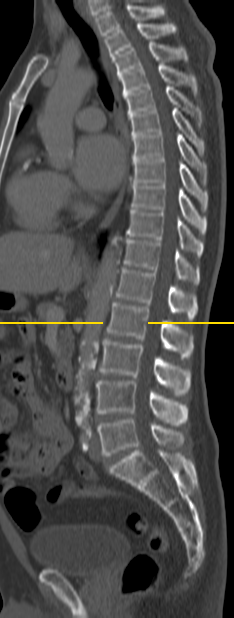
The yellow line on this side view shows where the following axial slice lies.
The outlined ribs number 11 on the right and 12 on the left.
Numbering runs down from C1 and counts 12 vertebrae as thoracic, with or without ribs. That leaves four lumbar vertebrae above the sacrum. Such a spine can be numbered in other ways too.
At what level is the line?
The line runs through the body of L1.
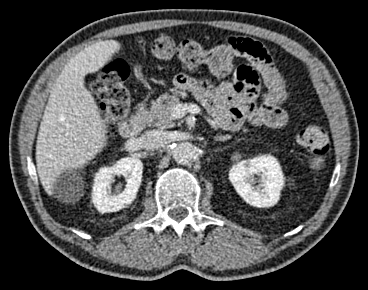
Axial CT, soft-tissue window.
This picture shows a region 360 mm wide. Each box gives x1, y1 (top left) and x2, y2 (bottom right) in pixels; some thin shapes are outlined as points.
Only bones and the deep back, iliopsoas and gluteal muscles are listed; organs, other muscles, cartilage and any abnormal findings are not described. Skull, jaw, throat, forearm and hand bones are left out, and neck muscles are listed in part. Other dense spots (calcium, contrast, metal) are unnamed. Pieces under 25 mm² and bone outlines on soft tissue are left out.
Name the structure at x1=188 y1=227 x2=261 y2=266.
Left deep back muscles.
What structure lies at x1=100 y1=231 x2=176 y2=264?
Right deep back muscles.
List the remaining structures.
Right psoas: x1=145 y1=196 x2=153 y2=214
L1 vertebra: x1=135 y1=168 x2=222 y2=235
Left 10th rib: x1=331 y1=164 x2=339 y2=184
Right 10th rib: x1=28 y1=162 x2=34 y2=175
Left 11th rib: x1=285 y1=225 x2=302 y2=235
Right 11th rib: x1=72 y1=230 x2=88 y2=238